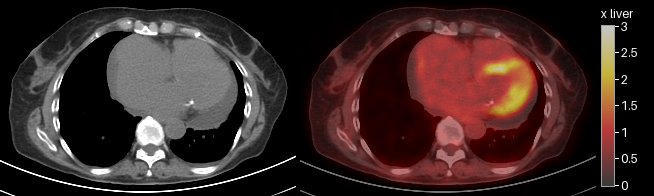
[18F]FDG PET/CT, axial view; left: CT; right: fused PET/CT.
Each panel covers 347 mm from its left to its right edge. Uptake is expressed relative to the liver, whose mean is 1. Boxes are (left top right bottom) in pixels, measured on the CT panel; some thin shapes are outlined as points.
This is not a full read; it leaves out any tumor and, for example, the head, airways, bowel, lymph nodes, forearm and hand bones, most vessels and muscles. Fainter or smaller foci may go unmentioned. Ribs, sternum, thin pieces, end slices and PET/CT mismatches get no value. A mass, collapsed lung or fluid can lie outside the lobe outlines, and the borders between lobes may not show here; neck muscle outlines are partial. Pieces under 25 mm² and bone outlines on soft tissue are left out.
Chest.
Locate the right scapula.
At (37 129 55 150).
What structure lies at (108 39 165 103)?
Right atrium, mean uptake 0.9 times the liver's.
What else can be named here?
Right deep back muscles: (120 162 146 175)
Right ventricle: (152 39 216 70); mean uptake 0.8 times the liver's
Left deep back muscles: (153 162 185 176); mean uptake 0.6 times the liver's
Left atrium: (136 85 185 114); mean uptake 0.9 times the liver's
Right lower lobe: (58 78 139 165); mean uptake 0.3 times the liver's
Left ribs: (236 63 247 76) and (245 84 251 97) and (244 103 250 117) and (231 130 240 149) and (191 166 216 173)
Myocardium: outline 197,60 216,61 223,65 230,76 231,85 225,101 202,113 194,114 189,109 212,105 223,87 221,73 215,68 178,71 172,74 177,66; peak uptake 2.8 times the liver's mean
Aorta: (165 118 185 138); mean uptake 0.8 times the liver's
Right middle lobe: (62 32 128 81); mean uptake 0.2 times the liver's
Right ribs: (91 34 97 41) and (53 77 61 92) and (52 100 58 112) and (53 119 59 131) and (61 140 72 157) and (92 169 110 173)
Sternum: (135 24 156 34)
Left lower lobe: (171 93 244 163); mean uptake 0.4 times the liver's
Vertebra: (137 117 163 145) and (137 153 164 165)
Left ventricle: (171 69 222 108); mean uptake 1.1 times the liver's
Left upper lobe: (231 63 244 95)